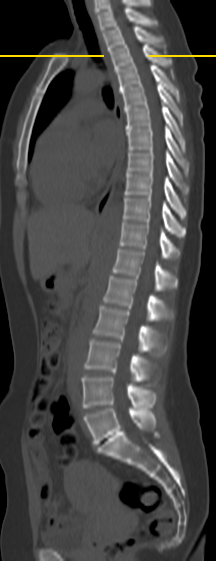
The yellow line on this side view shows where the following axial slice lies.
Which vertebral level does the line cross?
Level: T3.
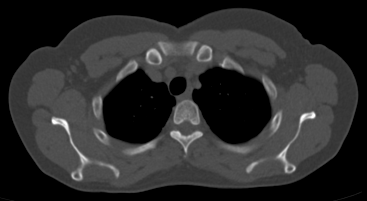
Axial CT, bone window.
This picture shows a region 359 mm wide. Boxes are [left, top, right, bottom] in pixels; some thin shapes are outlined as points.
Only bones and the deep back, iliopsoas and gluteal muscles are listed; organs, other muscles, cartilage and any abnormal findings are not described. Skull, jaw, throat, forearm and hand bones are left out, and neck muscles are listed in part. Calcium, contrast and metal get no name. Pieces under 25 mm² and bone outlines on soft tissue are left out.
The T3 vertebra is at [174, 99, 199, 124] and [170, 132, 203, 152]. Left 1st rib: [219, 58, 243, 72]. Left 2nd rib at [262, 76, 276, 98]. The left 3rd rib is at [270, 112, 281, 135]. Left 4th rib at [220, 145, 250, 152]. Right 1st rib at [116, 61, 136, 81]. The right 2nd rib is at [93, 96, 101, 118]. Right 3rd rib: [94, 128, 109, 144]. The right 4th rib is at [125, 140, 158, 154]. Sternum: [157, 41, 198, 55]. Left clavicle: [194, 44, 212, 61]. The right clavicle is at [145, 47, 162, 65]. Left scapula: outline 309,111 313,111 315,116 302,123 286,154 288,161 295,166 293,171 286,172 275,158 262,160 251,173 246,171 255,158 278,153 294,136 301,114. Right scapula at outline 55,116 67,121 73,142 89,160 111,164 118,174 116,176 107,167 88,164 83,169 81,179 73,178 71,173 80,162 66,131 52,123. The left deep back muscles are at [190, 139, 216, 161]. Right deep back muscles at [154, 141, 181, 161].